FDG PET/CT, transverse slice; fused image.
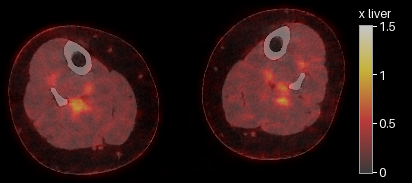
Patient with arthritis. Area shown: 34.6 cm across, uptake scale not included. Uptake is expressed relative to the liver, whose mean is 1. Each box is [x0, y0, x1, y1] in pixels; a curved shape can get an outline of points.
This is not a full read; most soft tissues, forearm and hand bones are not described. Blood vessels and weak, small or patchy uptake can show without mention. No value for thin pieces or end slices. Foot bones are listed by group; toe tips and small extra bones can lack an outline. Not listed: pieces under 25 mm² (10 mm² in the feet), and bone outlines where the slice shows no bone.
The slice passes through the lower legs.
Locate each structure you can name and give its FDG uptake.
Outlined structures:
- Left fibula: [290, 73, 304, 90]
- Right fibula: [50, 88, 66, 105]
- Left tibia: [264, 25, 291, 59]; mean uptake 0.1 times the liver's
- Right tibia: [64, 40, 91, 75]; mean uptake 0.1 times the liver's